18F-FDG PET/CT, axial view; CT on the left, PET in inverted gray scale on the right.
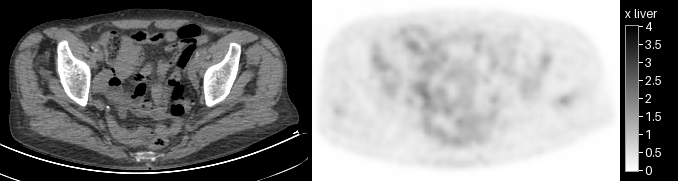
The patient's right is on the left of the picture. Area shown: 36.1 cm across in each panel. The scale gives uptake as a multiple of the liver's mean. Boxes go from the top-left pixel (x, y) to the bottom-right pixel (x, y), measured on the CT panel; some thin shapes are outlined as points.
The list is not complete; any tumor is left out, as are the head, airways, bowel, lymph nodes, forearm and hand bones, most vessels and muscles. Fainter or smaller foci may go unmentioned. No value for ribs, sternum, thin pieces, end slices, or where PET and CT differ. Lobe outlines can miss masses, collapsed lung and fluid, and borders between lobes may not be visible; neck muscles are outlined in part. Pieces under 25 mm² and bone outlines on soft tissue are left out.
Pelvis.
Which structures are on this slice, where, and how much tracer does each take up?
Left external iliac artery: (195, 52) to (199, 58). Right external iliac artery at (92, 43) to (97, 50). Left external iliac vein at (191, 59) to (198, 71). Right external iliac vein at (95, 50) to (102, 61). Left gluteus maximus outline (269, 102) (275, 115) (270, 122) (229, 133) (191, 154) (176, 156) (172, 153) (197, 132) (216, 121): mean uptake 0.3 times the liver's. Right gluteus maximus outline (25, 99) (57, 112) (87, 129) (102, 141) (117, 147) (121, 156) (111, 157) (36, 131) (24, 111): mean uptake 0.4 times the liver's. Left gluteus medius (240, 51) to (280, 107): mean uptake 0.5 times the liver's. The right gluteus medius is at (15, 50) to (44, 101), mean uptake 0.5 times the liver's. The left gluteus minimus is at outline (249, 47) (258, 49) (252, 76) (241, 93) (234, 100) (226, 102) (243, 69) (245, 52), mean uptake 0.4 times the liver's. The right gluteus minimus is at (36, 43) to (65, 97), mean uptake 0.4 times the liver's. Left iliopsoas (198, 31) to (246, 68): mean uptake 0.4 times the liver's. The right iliopsoas is at (53, 30) to (92, 64), mean uptake 0.6 times the liver's. The left ilium is at (204, 43) to (240, 105), mean uptake 0.9 times the liver's. Right ilium and acetabulum, (57, 41) to (89, 105), mean uptake 1.0 times the liver's. Coccyx or lowest sacrum: (137, 152) to (154, 159).